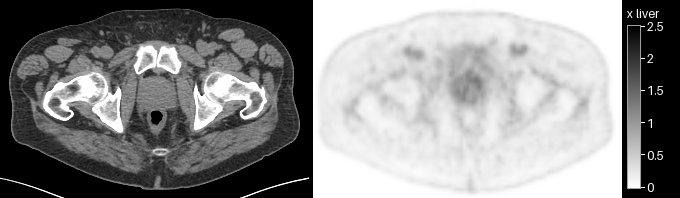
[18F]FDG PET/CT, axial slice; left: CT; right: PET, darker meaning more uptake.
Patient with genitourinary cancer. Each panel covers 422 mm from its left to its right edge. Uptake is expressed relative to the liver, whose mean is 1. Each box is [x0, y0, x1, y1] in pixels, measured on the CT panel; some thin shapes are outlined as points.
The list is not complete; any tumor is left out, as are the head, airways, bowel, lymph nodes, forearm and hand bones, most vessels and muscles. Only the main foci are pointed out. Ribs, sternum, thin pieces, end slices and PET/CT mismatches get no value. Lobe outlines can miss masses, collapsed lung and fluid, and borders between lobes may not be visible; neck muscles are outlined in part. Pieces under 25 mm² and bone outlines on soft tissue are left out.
Pelvic level.
Left femoral artery at [211, 44, 215, 50]. Right femoral artery: [92, 47, 99, 53]. Left femoral vein, [197, 42, 207, 54], about 0.8 x liver. Right femoral vein, [100, 46, 112, 57], about 0.7 x liver. The left gluteus maximus is at [174, 113, 275, 171], about 0.2 x liver. Right gluteus maximus, [40, 120, 140, 171], about 0.2 x liver. Left iliopsoas muscle, [215, 53, 241, 73], about 0.3 x liver. The right iliopsoas muscle is at [68, 55, 91, 71], about 0.3 x liver. The left pelvic bone around the acetabulum is at [194, 86, 222, 129], about 0.5 x liver. Left pubis, [157, 46, 180, 73], about 0.8 x liver. Right ischium, [92, 88, 122, 131], about 0.5 x liver. Right pubis, [134, 46, 156, 74], about 0.8 x liver. Coccyx or lowest sacrum: [154, 148, 167, 154]. Left femur, [204, 71, 266, 118], about 0.3 x liver. Right femur, [43, 72, 107, 120], about 0.3 x liver.